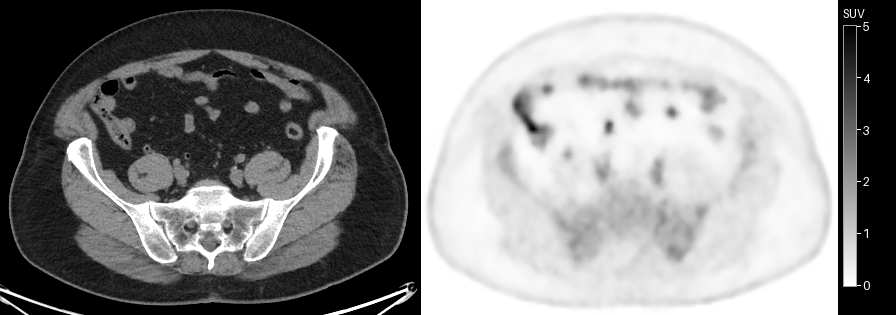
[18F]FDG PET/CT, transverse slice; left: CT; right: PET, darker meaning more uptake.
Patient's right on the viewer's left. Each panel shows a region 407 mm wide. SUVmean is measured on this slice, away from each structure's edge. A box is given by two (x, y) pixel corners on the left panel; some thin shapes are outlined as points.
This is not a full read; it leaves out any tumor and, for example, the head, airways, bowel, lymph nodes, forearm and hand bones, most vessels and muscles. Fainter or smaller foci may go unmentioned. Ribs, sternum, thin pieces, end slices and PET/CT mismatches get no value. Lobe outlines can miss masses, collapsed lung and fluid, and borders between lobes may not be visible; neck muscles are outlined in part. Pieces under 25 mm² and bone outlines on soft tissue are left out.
Pelvis.
| Structure | Location | Uptake |
|---|---|---|
| left iliac artery | (236, 154)-(244, 162) | - |
| right iliac artery | (173, 159)-(180, 166) | - |
| left iliac vein | (230, 170)-(242, 185) | - |
| right iliac vein | (173, 166)-(186, 183) | - |
| left deep back muscles | (216, 254)-(242, 273) | SUVmean 0.7 |
| right deep back muscles | (178, 252)-(204, 273) | SUVmean 0.5 |
| left gluteus maximus | (259, 226)-(337, 274) | SUVmean 0.6 |
| right gluteus maximus | outline (80, 226) (141, 257) (156, 269) (158, 277) (150, 280) (138, 278) (101, 261) (76, 238) (75, 231) | SUVmean 0.6 |
| left gluteus medius | outline (343, 148) (350, 152) (354, 164) (350, 199) (339, 211) (297, 238) (281, 241) (281, 232) (288, 218) (330, 179) | SUVmean 0.6 |
| right gluteus medius | (61, 167)-(137, 245) | SUVmean 0.6 |
| left iliopsoas | (244, 138)-(318, 197) | SUVmean 0.5 |
| right iliopsoas | (96, 155)-(171, 202) | SUVmean 0.5 |
| left ilium | outline (321, 127) (336, 132) (327, 172) (287, 212) (269, 251) (259, 259) (248, 261) (244, 258) (247, 243) (266, 217) (268, 202) (290, 199) (313, 176) (320, 154) (318, 130) | SUVmean 1.5 |
| right ilium | outline (80, 138) (89, 140) (97, 174) (111, 191) (130, 204) (149, 204) (148, 214) (167, 240) (174, 256) (172, 261) (162, 263) (153, 259) (129, 215) (69, 159) (69, 146) | SUVmean 1.4 |
| sacrum | (150, 186)-(267, 268) | SUVmean 1.4 |
There is also increased uptake at (106, 120)-(115, 130) (peak above SUV 5, the top of the scale), outside the named organs.